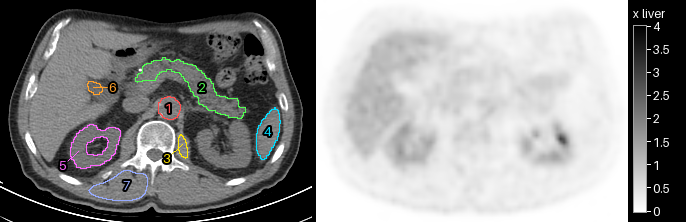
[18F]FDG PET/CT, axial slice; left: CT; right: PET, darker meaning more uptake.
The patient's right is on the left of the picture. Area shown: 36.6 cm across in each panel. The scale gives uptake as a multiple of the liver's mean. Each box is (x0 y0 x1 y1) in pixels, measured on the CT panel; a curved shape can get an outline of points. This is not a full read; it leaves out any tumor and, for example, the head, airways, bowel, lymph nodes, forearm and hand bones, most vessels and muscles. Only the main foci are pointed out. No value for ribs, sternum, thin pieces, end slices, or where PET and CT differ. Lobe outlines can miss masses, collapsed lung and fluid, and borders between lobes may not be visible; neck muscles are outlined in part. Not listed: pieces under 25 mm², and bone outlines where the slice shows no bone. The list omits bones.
Abdominal level.
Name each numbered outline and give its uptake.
1: aorta, about 0.7 x liver
2: pancreas, about 0.6 x liver
3: left psoas muscle
4: spleen
5: right kidney, about 1.2 x liver
6: gallbladder
7: right paraspinal muscles, about 0.3 x liver
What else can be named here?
Left adrenal: (189 105 206 112)
Left kidney: (197 122 251 168); about 1.0 x liver
Liver: (29 22 147 160); mean uptake on this slice 1.0 times the whole liver's mean
Stomach with its contents: (112 42 157 67); about 0.6 x liver
IVC: (123 95 148 112); about 0.7 x liver
Portal or splenic vein: (133 72 184 90)
Left paraspinal muscles: (157 170 221 202); about 0.3 x liver
Right psoas muscle: (122 129 132 155)
Increased uptake in or close to the left kidney lies at (242 134 249 143); up to 2.9 x liver.